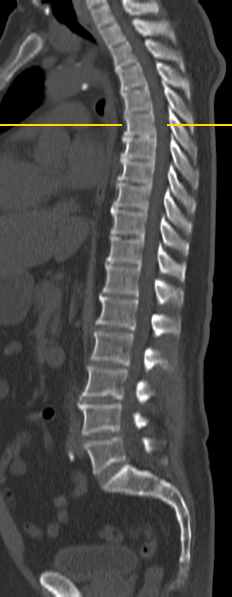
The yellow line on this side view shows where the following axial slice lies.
The line crosses the T6 vertebral body.
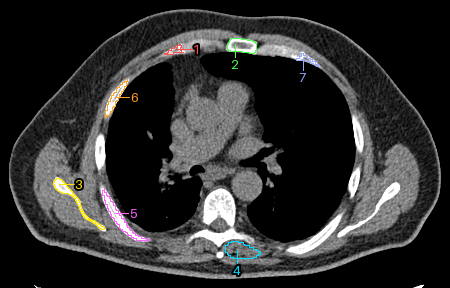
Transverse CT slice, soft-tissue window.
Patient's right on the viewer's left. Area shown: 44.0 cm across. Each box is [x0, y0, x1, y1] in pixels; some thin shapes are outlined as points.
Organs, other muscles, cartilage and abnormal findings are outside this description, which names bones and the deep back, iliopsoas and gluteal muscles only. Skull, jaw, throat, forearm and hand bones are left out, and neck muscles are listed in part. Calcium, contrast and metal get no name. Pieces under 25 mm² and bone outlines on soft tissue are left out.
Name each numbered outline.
1: right 3rd rib
2: sternum
3: right scapula
4: left deep back muscles
5: right 6th rib
6: right 4th rib
7: left 3rd rib
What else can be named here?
Part of T5: [217, 252, 223, 257]
T6 vertebra: [204, 188, 235, 226] and [194, 229, 253, 244]
Left 4th rib: [353, 116, 363, 152]
Left 5th rib: [348, 168, 358, 197]
Left 6th rib: outline 338,216 335,228 313,248 304,252 287,251 290,247 303,244 318,235
Right 5th rib: [96, 136, 104, 169]
Left scapula: outline 393,183 397,183 399,186 393,196 384,201 366,221 338,236 343,229 355,225 371,215 385,190
Right deep back muscles: [173, 239, 213, 255]